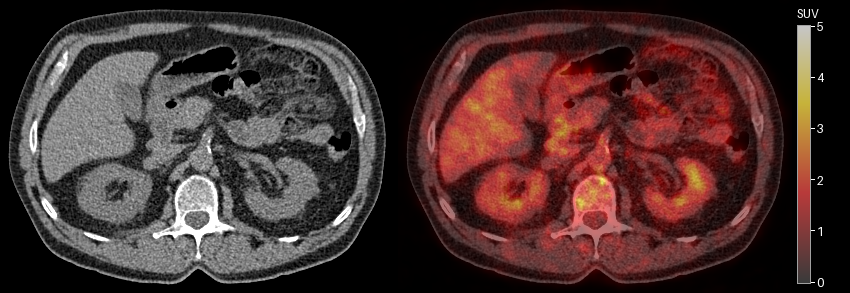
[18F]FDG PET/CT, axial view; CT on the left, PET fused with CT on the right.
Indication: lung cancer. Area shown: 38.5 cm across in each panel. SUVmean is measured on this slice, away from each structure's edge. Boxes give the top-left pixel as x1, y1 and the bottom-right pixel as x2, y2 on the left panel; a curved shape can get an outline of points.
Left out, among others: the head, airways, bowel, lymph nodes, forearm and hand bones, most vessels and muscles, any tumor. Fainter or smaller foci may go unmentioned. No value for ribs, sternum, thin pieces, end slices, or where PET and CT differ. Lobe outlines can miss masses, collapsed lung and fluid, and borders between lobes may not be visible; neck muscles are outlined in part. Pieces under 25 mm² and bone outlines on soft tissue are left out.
The slice passes through the abdomen.
Anatomy and uptake:
- Gallbladder: x1=115 y1=83 x2=142 y2=119; SUVmean 1.1, below the liver
- Left kidney: x1=243 y1=157 x2=317 y2=219; SUVmean 2.1, above the liver
- Right kidney: x1=78 y1=164 x2=153 y2=220; SUVmean 1.9, similar to the liver
- Liver: x1=41 y1=50 x2=159 y2=182; SUVmean 1.8
- Pancreas: x1=172 y1=95 x2=213 y2=128; SUVmean 1.2, below the liver
- Stomach: x1=154 y1=44 x2=240 y2=94; SUVmean 0.8, below the liver
- Aorta: x1=189 y1=147 x2=213 y2=171; SUVmean 1.7, similar to the liver
- Inferior vena cava: x1=151 y1=143 x2=180 y2=162; SUVmean 1.9, similar to the liver
- Portal and splenic vein: x1=184 y1=118 x2=202 y2=128
- Left deep back muscles: x1=203 y1=234 x2=282 y2=270; SUVmean 0.9
- Right deep back muscles: x1=106 y1=238 x2=193 y2=270; SUVmean 0.8
- Left psoas: x1=223 y1=189 x2=230 y2=216
- Right psoas: x1=164 y1=204 x2=170 y2=217
- Vertebra: outline 194,175 213,184 217,220 233,230 206,231 200,235 199,243 191,233 154,237 177,219 175,195 178,187; SUVmean 2.1
- Right ribs: x1=29 y1=121 x2=36 y2=153 and x1=43 y1=200 x2=56 y2=219 and x1=86 y1=234 x2=108 y2=240
- Left ribs: x1=354 y1=114 x2=364 y2=136 and x1=332 y1=207 x2=350 y2=225 and x1=278 y1=237 x2=297 y2=242